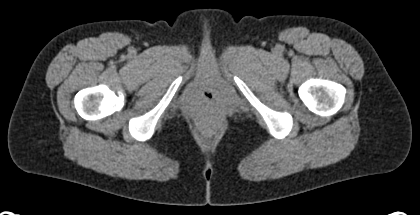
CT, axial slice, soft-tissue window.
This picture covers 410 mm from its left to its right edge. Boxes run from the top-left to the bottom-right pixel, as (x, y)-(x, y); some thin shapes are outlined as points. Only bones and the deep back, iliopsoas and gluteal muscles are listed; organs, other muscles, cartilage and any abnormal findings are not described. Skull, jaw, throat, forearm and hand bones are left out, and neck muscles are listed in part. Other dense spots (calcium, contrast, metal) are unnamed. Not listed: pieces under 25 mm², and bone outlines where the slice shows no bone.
The slice passes through the pelvis.
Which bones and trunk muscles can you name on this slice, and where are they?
Structures:
Left inferior pubic (ischiopubic) ramus and ischium: outline (235, 76) (261, 104) (291, 116) (291, 128) (283, 137) (270, 134) (264, 119) (250, 106) (233, 80)
Right inferior pubic (ischiopubic) ramus and ischium: outline (180, 76) (179, 86) (157, 118) (152, 134) (145, 140) (133, 137) (129, 129) (130, 119) (154, 109)
Left femur: (298, 78)-(344, 115)
Right femur: (74, 85)-(123, 120)
Left gluteus maximus: (241, 116)-(356, 180)
Right gluteus maximus: (64, 129)-(176, 179)
Left iliopsoas: (292, 58)-(313, 78)
Right iliopsoas: (103, 67)-(117, 85)